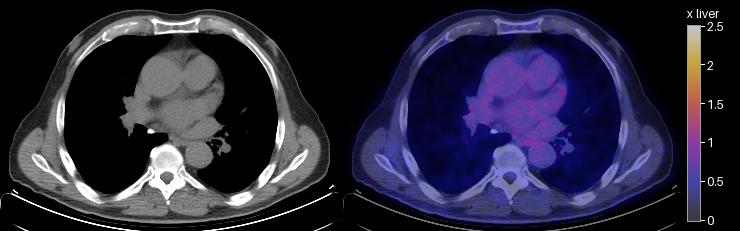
FDG PET/CT, transverse slice; left: CT; right: fused PET/CT.
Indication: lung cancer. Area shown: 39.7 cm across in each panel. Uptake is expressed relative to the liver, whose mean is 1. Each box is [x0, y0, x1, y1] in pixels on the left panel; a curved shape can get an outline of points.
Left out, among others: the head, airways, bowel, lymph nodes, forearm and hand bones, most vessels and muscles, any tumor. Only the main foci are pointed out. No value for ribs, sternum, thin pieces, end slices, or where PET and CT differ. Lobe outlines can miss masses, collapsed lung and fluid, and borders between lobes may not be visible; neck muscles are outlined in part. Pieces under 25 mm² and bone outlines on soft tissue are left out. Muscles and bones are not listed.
The slice passes through the chest.
On this slice:
- Lower lobe of the left lung: [198, 141, 268, 193]; about 0.3 x liver
- Lower lobe of the right lung: [65, 126, 166, 193]; about 0.3 x liver
- Middle lobe of the right lung: [89, 86, 134, 127]
- Upper lobe of the left lung: [190, 33, 276, 158]; about 0.2 x liver
- Upper lobe of the right lung: [65, 35, 170, 136]; about 0.2 x liver
- Left atrium: [164, 103, 203, 126]
- Aorta: [141, 59, 180, 95] and [185, 141, 212, 167]; about 0.7 x liver
- Right ventricular outflow tract where it becomes the main pulmonary artery: [183, 55, 213, 88]; about 0.6 x liver
- Pulmonary artery: [126, 113, 146, 125]